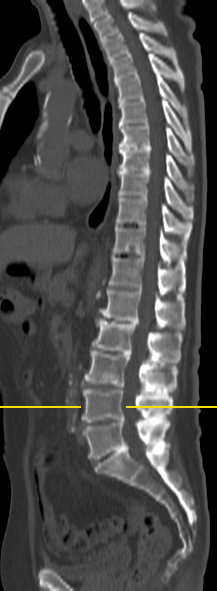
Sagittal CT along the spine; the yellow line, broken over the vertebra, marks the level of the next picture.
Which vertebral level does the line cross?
Level: L4.
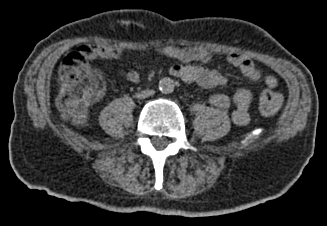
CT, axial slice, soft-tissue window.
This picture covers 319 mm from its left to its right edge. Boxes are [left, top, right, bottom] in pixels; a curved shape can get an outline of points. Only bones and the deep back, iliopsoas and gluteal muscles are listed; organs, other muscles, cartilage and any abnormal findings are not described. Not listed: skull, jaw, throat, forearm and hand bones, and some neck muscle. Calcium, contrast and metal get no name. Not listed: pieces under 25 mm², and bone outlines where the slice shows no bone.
On this slice:
- L4: [139, 100, 193, 188]
- Left iliac bone: [242, 129, 261, 145]
- Left paraspinal muscles: [166, 153, 221, 197]
- Right paraspinal muscles: [94, 150, 152, 192]
- Left psoas muscle: [193, 104, 227, 139]
- Right psoas muscle: [100, 98, 133, 135]